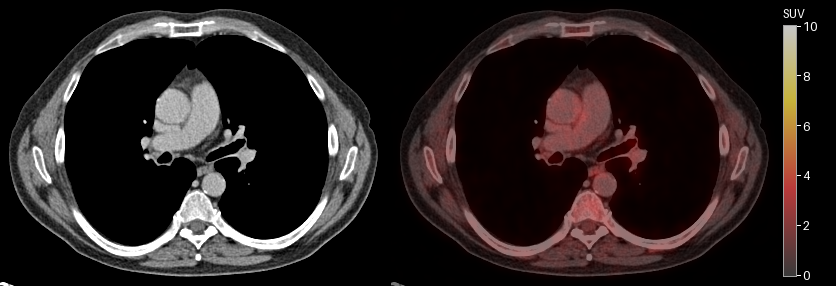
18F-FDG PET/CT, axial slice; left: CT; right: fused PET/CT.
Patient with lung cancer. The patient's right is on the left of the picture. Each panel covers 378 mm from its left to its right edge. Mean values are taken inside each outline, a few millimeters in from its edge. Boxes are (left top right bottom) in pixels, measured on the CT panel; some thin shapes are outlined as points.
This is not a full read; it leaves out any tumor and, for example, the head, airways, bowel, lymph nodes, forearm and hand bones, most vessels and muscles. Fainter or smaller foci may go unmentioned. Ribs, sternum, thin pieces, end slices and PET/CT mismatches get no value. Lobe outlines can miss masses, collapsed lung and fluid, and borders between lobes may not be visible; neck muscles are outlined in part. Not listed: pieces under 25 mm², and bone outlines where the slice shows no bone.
The slice passes through the chest.
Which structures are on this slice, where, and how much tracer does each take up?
Anatomy and uptake:
- Left lower lobe: (216 131 327 238); SUVmean 0.3
- Right lower lobe: (85 159 195 244); SUVmean 0.4
- Left upper lobe: (188 36 325 150); SUVmean 0.3
- Right upper lobe: (65 39 193 212); SUVmean 0.2
- Aorta: (156 88 188 122) and (202 173 225 196); SUVmean 1.5
- Pulmonary artery: (151 82 219 150) and (240 149 255 162); SUVmean 1.5
- Left deep back muscles: (203 239 242 258); SUVmean 1.1
- Right deep back muscles: (159 240 193 261); SUVmean 1.1
- Left scapula: (340 147 356 179)
- Right scapula: (33 147 50 182)
- Sternum: (168 22 204 36)
- Vertebrae (parts of two levels): (177 191 215 222) and (206 226 215 232) and (180 229 216 247) and (182 229 190 232); SUVmean 2.2
- Right ribs: (96 43 110 53) and (63 74 79 102) and (56 129 64 162) and outline 74,211 100,237 125,248 156,241 172,228 175,216 179,226 171,238 147,252 120,255 91,238
- Left ribs: (263 39 285 51) and (308 76 324 99) and (328 126 338 155) and outline 323,200 321,212 309,228 295,241 282,247 256,247 243,243 224,234 214,223 219,213 227,226 245,237 279,239 299,228